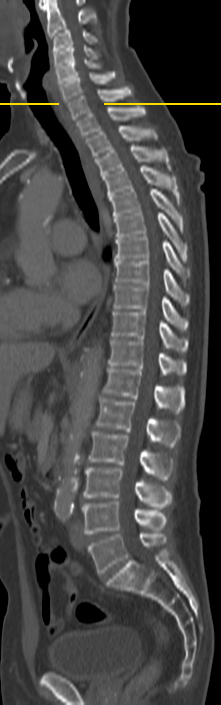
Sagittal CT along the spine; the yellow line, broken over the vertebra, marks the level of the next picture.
The line runs through the body of C7.
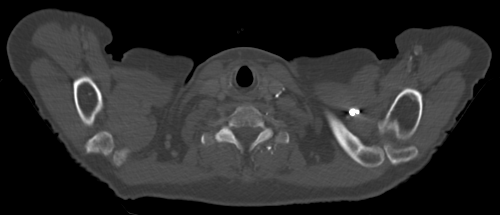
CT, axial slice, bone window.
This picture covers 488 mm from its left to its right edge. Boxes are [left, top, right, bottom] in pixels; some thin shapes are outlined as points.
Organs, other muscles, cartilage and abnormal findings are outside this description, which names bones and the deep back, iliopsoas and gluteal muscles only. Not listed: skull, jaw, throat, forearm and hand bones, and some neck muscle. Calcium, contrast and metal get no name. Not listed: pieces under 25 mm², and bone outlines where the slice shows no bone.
| Structure | Location |
|---|---|
| C7 | outline 239,106 252,106 284,125 265,121 264,127 270,128 272,135 250,150 251,143 265,128 260,125 228,125 226,131 240,142 241,151 233,142 219,141 219,131 228,125 226,119 221,124 208,124 210,120 217,122 230,116 |
| part of T1 | [202, 132, 220, 144] and [276, 131, 289, 142] |
| left clavicle | outline 327,112 364,145 379,146 384,154 382,162 365,166 354,160 335,137 |
| right clavicle | [114, 149, 129, 164] |
| left humerus | [378, 87, 422, 143] |
| right humerus | [73, 75, 102, 127] |
| left scapula | [382, 139, 417, 164] |
| right scapula | [85, 131, 113, 155] |
| left paraspinal muscles (part) | [253, 152, 283, 175] |
| right paraspinal muscles (part) | [204, 146, 238, 173] |